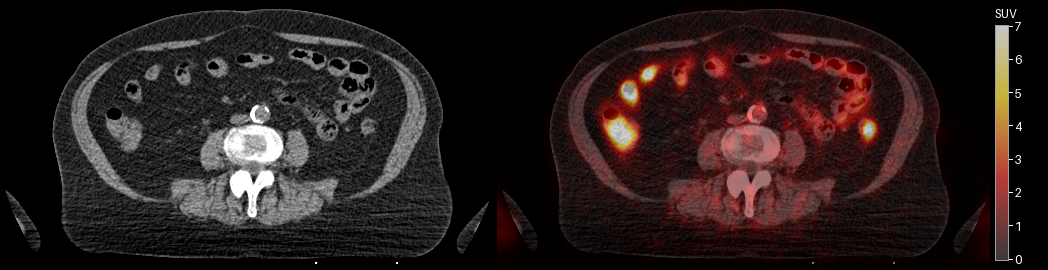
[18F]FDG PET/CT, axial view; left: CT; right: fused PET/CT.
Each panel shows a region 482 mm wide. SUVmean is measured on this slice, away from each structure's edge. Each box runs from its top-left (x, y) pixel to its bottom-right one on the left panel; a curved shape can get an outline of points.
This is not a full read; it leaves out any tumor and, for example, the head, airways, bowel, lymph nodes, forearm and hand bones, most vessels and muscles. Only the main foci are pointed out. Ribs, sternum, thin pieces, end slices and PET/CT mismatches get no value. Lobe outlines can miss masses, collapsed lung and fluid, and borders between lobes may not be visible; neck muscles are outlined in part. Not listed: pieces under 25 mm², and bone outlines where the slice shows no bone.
Abdominal level.
Structures:
- Aorta: (250, 104) to (269, 121); SUVmean about 2.0
- Inferior vena cava: (230, 115) to (247, 123)
- Left deep back muscles: (261, 182) to (316, 223); SUVmean about 1.0
- Right deep back muscles: (184, 186) to (244, 223); SUVmean about 1.1
- Left psoas: (287, 132) to (307, 166); SUVmean about 1.1
- Right psoas: (202, 132) to (223, 169); SUVmean about 1.1
- Vertebrae (parts of two levels): (246, 126) to (281, 160) and (230, 170) to (242, 194) and (264, 172) to (273, 184) and (237, 173) to (269, 216); SUVmean about 1.2
There is also increased uptake at (111, 118) to (136, 146), (124, 83) to (139, 102), (366, 122) to (378, 137) and (144, 68) to (157, 81) (brightest of these: peak over SUV 7, where the scale ends), outside the named organs.